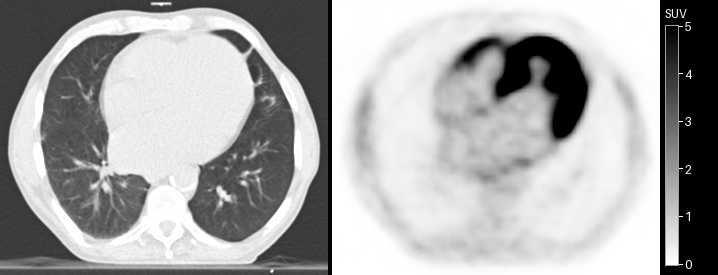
18F-FDG PET/CT, axial view (lung window); left: CT; right: PET, darker meaning more uptake.
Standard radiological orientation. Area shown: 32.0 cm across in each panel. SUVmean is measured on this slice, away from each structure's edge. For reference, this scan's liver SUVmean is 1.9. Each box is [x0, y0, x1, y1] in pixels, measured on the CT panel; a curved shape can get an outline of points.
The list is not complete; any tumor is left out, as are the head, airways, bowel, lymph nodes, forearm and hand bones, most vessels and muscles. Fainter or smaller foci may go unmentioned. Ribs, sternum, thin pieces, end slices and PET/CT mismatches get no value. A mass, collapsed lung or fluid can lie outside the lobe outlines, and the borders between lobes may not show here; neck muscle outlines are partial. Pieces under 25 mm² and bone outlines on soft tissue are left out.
Chest.
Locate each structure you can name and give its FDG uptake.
Anatomy and uptake:
Lower lobe of the left lung: [188, 117, 293, 240]; mean SUV 0.3, well below the liver
Lower lobe of the right lung: [42, 128, 150, 239]; mean SUV 0.4, well below the liver
Middle lobe of the right lung: [40, 32, 141, 137]; mean SUV 0.3, well below the liver
Upper lobe of the left lung: outline 222,29 238,32 250,43 250,48 258,52 278,80 290,106 291,117 271,120 237,137 251,111 257,84 249,72 248,55 240,53 224,37 212,33; mean SUV 0.6, well below the liver
Heart muscle: outline 203,38 221,38 231,44 244,60 253,83 250,103 238,128 208,156 199,156 199,152 222,131 242,97 242,77 234,60 221,48 203,48 194,58 187,85 166,97 164,102 162,99 188,52; above the display maximum of SUV 5
Left atrium: [114, 115, 199, 173]; mean SUV 1.2, below the liver
Right atrium: [103, 69, 158, 123]; mean SUV 1.4, below the liver
Left ventricle: [163, 48, 242, 150]; mean SUV 3.5, above the liver
Right ventricle: [128, 38, 202, 99]; mean SUV 3.1, above the liver
Aorta: [171, 164, 198, 190]; mean SUV 1.2, below the liver
Left paraspinal muscles: [174, 241, 218, 257]; mean SUV 0.8
Right paraspinal muscles: [120, 241, 162, 256]; mean SUV 1.1
Sternum: [145, 17, 179, 29]
Vertebrae (parts of three levels): [148, 186, 184, 234] and [172, 225, 182, 234] and [154, 234, 181, 247] and [166, 251, 171, 257]
Right ribs: [55, 40, 76, 62] and [34, 92, 42, 127] and [34, 144, 45, 177] and outline 54,203 81,232 85,244 90,245 88,247 77,242 69,233 62,218 55,211 and outline 145,217 149,223 148,227 136,238 118,244 110,244 136,228
Left ribs: [251, 39, 259, 47] and [280, 77, 296, 110] and [294, 134, 301, 168] and [263, 200, 288, 234] and [184, 215, 216, 242]